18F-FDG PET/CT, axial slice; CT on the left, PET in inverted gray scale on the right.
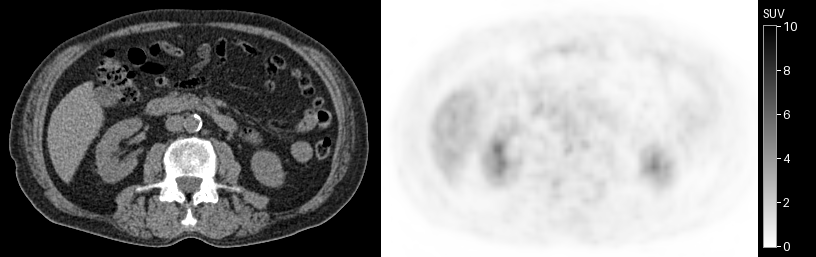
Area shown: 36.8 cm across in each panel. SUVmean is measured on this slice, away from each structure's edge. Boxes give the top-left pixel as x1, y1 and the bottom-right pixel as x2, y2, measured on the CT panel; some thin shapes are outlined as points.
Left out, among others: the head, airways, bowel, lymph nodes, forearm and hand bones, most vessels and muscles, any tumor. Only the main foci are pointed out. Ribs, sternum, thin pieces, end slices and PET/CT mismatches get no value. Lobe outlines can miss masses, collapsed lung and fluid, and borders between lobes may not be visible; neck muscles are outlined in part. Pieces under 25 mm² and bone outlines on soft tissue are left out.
The slice passes through the abdomen.
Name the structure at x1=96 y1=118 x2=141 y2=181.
Right kidney, mean SUV 2.6.
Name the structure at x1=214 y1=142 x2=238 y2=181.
Left psoas muscle, mean SUV 1.2.
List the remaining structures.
Vertebrae (parts of two levels): outline 191,138 209,142 212,147 215,156 212,180 238,189 217,187 218,200 210,201 200,187 201,177 177,175 176,187 170,191 167,200 160,200 159,187 137,190 161,182 166,177 163,159 168,148 176,141 and x1=168 y1=190 x2=184 y2=201 and x1=194 y1=190 x2=207 y2=203 and x1=183 y1=211 x2=195 y2=223; mean SUV 1.3
Gallbladder: x1=93 y1=87 x2=116 y2=104; mean SUV 1.2
Aorta: x1=183 y1=114 x2=201 y2=132; mean SUV 1.9
Liver: x1=46 y1=82 x2=102 y2=181; mean SUV 2.2
Left kidney: x1=251 y1=150 x2=284 y2=186; mean SUV 2.6
Right psoas muscle: x1=145 y1=144 x2=162 y2=180; mean SUV 1.0
Right paraspinal muscles: x1=119 y1=198 x2=181 y2=235; mean SUV 0.7
IVC: x1=165 y1=114 x2=184 y2=130; mean SUV 1.5
Pancreas: x1=168 y1=93 x2=198 y2=110
Left paraspinal muscles: x1=199 y1=195 x2=261 y2=235; mean SUV 0.7
Increased uptake in or close to the left kidney lies at x1=270 y1=161 x2=277 y2=170; SUV up to 4.8 here. On PET there is increased uptake at x1=112 y1=143 x2=124 y2=172, in or next to the right kidney (SUV up to 5.4 here).